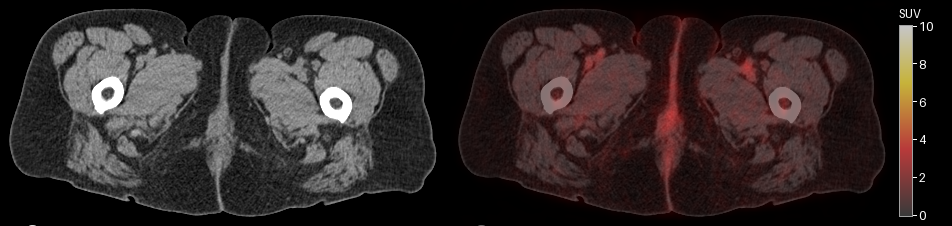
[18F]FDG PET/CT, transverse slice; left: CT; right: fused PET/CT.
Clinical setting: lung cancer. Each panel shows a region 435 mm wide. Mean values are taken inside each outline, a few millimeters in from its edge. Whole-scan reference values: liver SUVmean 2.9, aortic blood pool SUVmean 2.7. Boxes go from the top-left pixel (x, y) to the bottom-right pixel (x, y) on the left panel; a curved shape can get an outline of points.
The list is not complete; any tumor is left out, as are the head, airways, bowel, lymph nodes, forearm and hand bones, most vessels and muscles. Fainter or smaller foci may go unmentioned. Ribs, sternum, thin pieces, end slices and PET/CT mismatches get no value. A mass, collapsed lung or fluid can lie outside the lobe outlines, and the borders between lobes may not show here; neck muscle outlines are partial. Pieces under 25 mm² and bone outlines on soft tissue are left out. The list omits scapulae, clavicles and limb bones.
Level of the upper thighs, below the pelvic bones.
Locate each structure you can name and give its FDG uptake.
Structures:
- Left gluteus maximus: (313, 141) to (366, 188); SUVmean about 0.7
- Right gluteus maximus: (72, 133) to (135, 183); SUVmean about 0.6